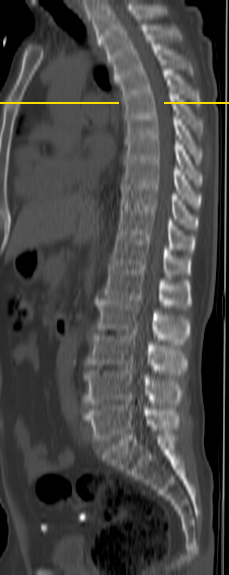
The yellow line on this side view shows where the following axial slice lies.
The slice is at T6.
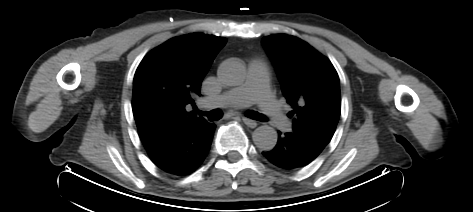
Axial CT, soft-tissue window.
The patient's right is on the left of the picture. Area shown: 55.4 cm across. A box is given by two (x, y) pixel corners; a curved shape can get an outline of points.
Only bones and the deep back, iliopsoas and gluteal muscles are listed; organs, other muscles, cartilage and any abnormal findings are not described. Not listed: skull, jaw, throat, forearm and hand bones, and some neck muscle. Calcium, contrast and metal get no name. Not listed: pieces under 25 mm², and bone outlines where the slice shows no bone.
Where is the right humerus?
At (57, 63)-(80, 89).
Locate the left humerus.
At (395, 85)-(418, 111).
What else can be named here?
Right 5th rib: (129, 131)-(139, 147)
Left scapula: outline (352, 149) (355, 149) (356, 152) (346, 167) (320, 185) (315, 184)
Right 3rd rib: (128, 51)-(144, 82)
Left deep back muscles: (239, 170)-(269, 186)
Left 3rd rib: (329, 55)-(345, 82)
Sternum: (219, 22)-(257, 36)
Left 4th rib: (341, 98)-(347, 120)
T6 vertebra: (216, 124)-(247, 156) and (215, 160)-(261, 175)
Right 7th rib: (184, 168)-(205, 182)
Right deep back muscles: (200, 170)-(230, 189)
Left 6th rib: outline (317, 159) (321, 161) (320, 164) (308, 176) (299, 180) (290, 177) and (250, 146)-(255, 152)
Left 5th rib: (328, 127)-(342, 152)
Part of T5: (232, 182)-(236, 188)
Right 6th rib: (139, 156)-(157, 176)
Right 4th rib: (125, 102)-(132, 124)
Right scapula: outline (109, 147) (113, 147) (117, 151) (124, 164) (135, 177) (142, 181) (142, 187) (138, 186) (116, 166) (108, 152)